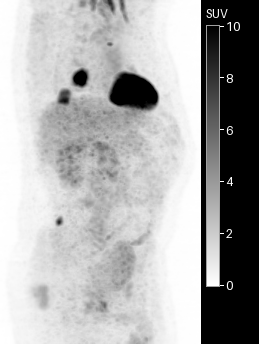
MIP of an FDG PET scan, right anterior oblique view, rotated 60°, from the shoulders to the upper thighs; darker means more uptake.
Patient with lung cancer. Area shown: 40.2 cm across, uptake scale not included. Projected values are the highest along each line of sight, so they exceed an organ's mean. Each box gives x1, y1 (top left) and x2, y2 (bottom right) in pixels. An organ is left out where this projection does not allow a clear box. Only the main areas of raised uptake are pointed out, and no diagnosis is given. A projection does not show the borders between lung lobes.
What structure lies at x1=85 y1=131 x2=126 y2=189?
Left kidney, peak SUV 6.1 in this picture.
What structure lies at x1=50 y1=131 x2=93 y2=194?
Right kidney, peak SUV 6.0 in this picture.
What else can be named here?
Heart: x1=85 y1=64 x2=161 y2=114; peak above SUV 10, the top of the scale
Urinary bladder: x1=89 y1=251 x2=135 y2=294; peak SUV 4.8 in this picture
Liver: x1=37 y1=95 x2=152 y2=189; projected value about SUV 3.2
A focus of increased uptake lies in the right lung field, in or next to the right middle lobe, at x1=70 y1=67 x2=90 y2=88; peak above SUV 10, the top of the scale. A focus of increased uptake lies over the liver, at x1=56 y1=88 x2=71 y2=106; peak SUV 9.6 in this picture. There is a focus of increased uptake over the right gluteus medius (peak SUV 8.6 in this picture), at x1=55 y1=217 x2=63 y2=225. There is a focus of increased uptake in the lower neck, left of the midline (peak SUV 8.5 in this picture), at x1=96 y1=0 x2=116 y2=18. A focus of increased uptake lies in the lower neck, left of the midline, at x1=117 y1=0 x2=129 y2=23; peak SUV 7.0 in this picture. There is a focus of increased uptake in the left lung field, in or next to the left upper lobe (peak SUV 6.5 in this picture), at x1=106 y1=42 x2=113 y2=46.
Further increased uptake at x1=98 y1=299 x2=107 y2=312 (peak SUV 6.0 in this picture) lies outside the named organs, though on this projection it may overlap them.